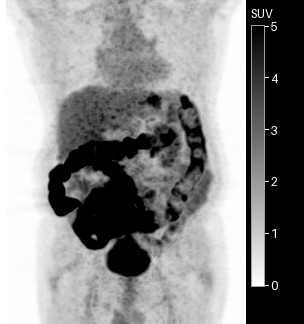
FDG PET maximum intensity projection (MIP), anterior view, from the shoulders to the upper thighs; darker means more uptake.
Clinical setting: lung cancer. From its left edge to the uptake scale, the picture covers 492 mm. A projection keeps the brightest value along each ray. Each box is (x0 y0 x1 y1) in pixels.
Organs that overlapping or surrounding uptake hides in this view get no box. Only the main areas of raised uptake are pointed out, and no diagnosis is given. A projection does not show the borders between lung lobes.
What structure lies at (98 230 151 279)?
Urinary bladder, peak over SUV 5, where the scale ends.
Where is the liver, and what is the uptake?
At (55 86 154 164); projected value about SUV 3.2.
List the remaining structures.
Right kidney: (73 131 109 183); peak SUV 4.6 in this picture
Left kidney: (148 122 185 176); peak over SUV 5, where the scale ends
There is a focus of increased uptake in the lower chest or upper abdomen, left of the midline (peak over SUV 5, where the scale ends), at (179 95 193 110). An area of increased uptake lies in the lower chest or upper abdomen, left of the midline, covering (177 112 205 177); peak over SUV 5, where the scale ends.
Further increased uptake at (155 127 177 149), (163 205 180 222), (170 187 187 201), (168 224 176 231) and (166 202 171 207) (highest among them: peak over SUV 5, where the scale ends) lies outside the named organs, though on this projection it may overlap them. There is also increased uptake at (47 133 159 251) on this projection (peak over SUV 5, where the scale ends).